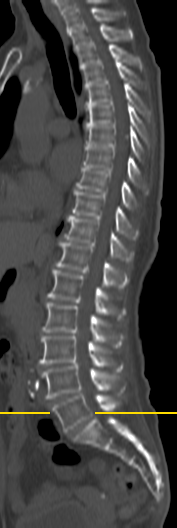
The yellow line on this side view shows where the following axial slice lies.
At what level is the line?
The slice is at L5.
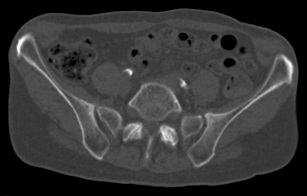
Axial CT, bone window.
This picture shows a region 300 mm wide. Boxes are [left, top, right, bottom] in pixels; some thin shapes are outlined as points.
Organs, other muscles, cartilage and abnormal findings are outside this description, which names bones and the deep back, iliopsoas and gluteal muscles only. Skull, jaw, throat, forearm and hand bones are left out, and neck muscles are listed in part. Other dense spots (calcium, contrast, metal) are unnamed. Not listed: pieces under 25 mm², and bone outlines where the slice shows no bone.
[{"structure": "L5 vertebra", "location": "[129, 81, 180, 119] and [130, 128, 140, 137] and [146, 138, 151, 156] and [161, 134, 169, 142]"}, {"structure": "left ilium", "location": "outline 280,52 293,63 291,82 264,94 233,117 217,140 211,159 200,167 193,167 187,151 203,134 206,115 231,111 253,97 269,76"}, {"structure": "right ilium", "location": "outline 24,32 31,32 43,64 54,79 70,94 94,105 92,114 97,127 109,143 102,159 97,159 84,147 75,112 60,92 40,71 16,54 16,43"}, {"structure": "sacrum", "location": "[97, 106, 137, 134] and [180, 115, 203, 139] and [169, 128, 176, 134]"}, {"structure": "left deep back muscles", "location": "[152, 148, 185, 171]"}, {"structure": "right deep back muscles", "location": "[110, 141, 142, 167]"}, {"structure": "left gluteus maximus", "location": "[218, 146, 242, 161]"}, {"structure": "right gluteus maximus", "location": "[47, 126, 80, 153]"}, {"structure": "left gluteus medius", "location": "outline 283,86 285,100 262,127 231,144 221,144 224,134 241,115"}, {"structure": "right gluteus medius", "location": "outline 21,61 37,72 62,100 74,115 79,133 69,133 36,104 18,68"}, {"structure": "left psoas", "location": "[190, 72, 217, 102]"}, {"structure": "left iliacus", "location": "[212, 97, 246, 111]"}, {"structure": "right psoas", "location": "[93, 65, 125, 93]"}, {"structure": "right iliacus", "location": "[58, 78, 92, 99]"}]